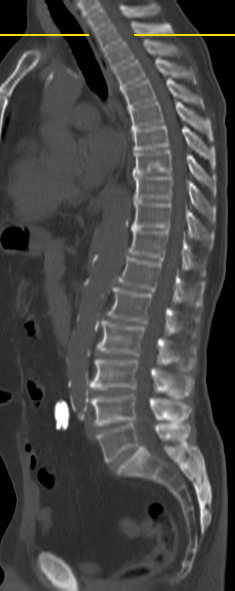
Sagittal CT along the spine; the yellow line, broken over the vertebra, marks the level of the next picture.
The line runs through the body of T2.
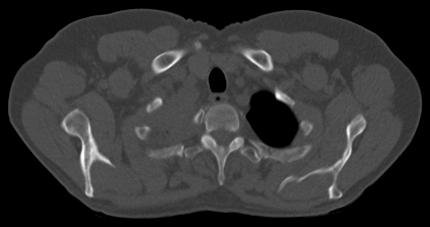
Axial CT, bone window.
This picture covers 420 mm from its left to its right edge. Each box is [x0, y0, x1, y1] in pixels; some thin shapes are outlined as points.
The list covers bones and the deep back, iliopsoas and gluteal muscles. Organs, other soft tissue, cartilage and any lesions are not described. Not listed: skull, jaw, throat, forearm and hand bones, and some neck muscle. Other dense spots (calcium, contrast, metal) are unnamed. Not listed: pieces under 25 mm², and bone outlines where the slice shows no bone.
The T2 vertebra is at [201, 105, 240, 184]. Part of T3 at [241, 146, 260, 162] and [185, 146, 201, 157] and [232, 137, 243, 145]. Left 1st rib at [275, 91, 294, 105]. The left 2nd rib is at [301, 122, 312, 134]. Left 3rd rib: [253, 142, 311, 161]. Right 1st rib at [147, 98, 161, 111]. Right 2nd rib: [136, 126, 149, 139] and [193, 113, 199, 123]. Right 3rd rib: [150, 146, 184, 156]. The left clavicle is at [242, 49, 274, 71]. Right clavicle at [150, 50, 183, 75]. Left scapula at outline 358,113 363,115 366,125 354,138 351,154 338,174 339,197 329,197 328,188 333,176 328,172 309,175 296,183 293,180 284,186 280,184 290,175 300,177 334,162 345,144 346,125. Right scapula: outline 75,108 86,114 101,150 115,167 101,161 91,165 91,196 85,193 79,168 81,142 61,126 64,116. Left deep back muscles: [227, 154, 255, 182]. The right deep back muscles are at [182, 151, 215, 181].